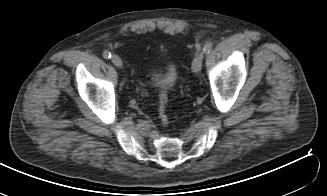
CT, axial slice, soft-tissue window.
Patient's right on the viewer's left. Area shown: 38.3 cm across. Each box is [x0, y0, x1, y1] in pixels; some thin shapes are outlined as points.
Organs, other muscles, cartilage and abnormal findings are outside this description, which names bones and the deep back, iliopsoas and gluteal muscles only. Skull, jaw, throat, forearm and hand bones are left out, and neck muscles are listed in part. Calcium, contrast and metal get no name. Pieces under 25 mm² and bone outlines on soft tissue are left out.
The slice passes through the pelvis.
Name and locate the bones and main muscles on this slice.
Left ilium and acetabulum: [209, 52, 245, 111]. Left ilium: [207, 129, 216, 147]. Right ilium at [76, 64, 114, 123] and [117, 130, 131, 151]. Sacrum: [132, 136, 206, 167]. The left deep back muscles are at [186, 163, 191, 167]. The left gluteus maximus is at [205, 112, 294, 165]. Right gluteus maximus at [34, 129, 137, 174]. Left gluteus medius at [230, 56, 291, 123]. Right gluteus medius at [24, 81, 69, 128]. The left gluteus minimus is at [238, 52, 266, 102]. Right gluteus minimus at outline 60,71 65,74 71,87 91,110 95,119 82,114 58,87 56,75. The left iliopsoas is at [207, 34, 251, 65]. Right iliopsoas: [65, 52, 113, 81].